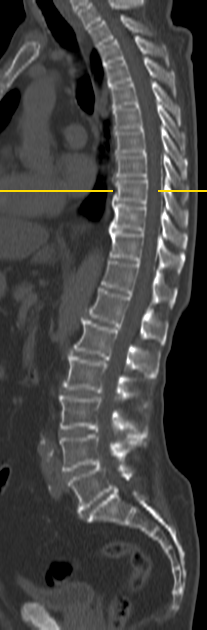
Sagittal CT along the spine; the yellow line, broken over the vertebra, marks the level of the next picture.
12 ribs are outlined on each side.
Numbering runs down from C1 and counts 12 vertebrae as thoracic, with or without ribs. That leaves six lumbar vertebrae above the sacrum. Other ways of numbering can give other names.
The line crosses the T9 vertebral body.
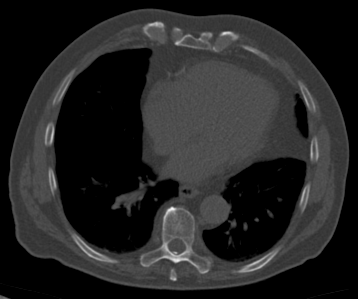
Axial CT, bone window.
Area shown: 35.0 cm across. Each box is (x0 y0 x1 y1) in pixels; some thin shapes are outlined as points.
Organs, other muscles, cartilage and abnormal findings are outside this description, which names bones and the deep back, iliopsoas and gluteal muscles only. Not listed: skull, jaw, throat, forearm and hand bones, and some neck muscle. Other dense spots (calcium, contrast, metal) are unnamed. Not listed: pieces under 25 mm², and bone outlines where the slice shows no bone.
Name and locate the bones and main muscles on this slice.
| Structure | Location |
|---|---|
| part of T8 | (170 269 175 280) |
| T9 | (141 207 209 272) |
| left rib 6 | (299 82 315 112) |
| left rib 7 | (310 138 318 161) |
| left rib 8 | (299 184 309 214) |
| left rib 9 | (233 249 278 272) and (205 258 211 266) |
| right rib 6 | (53 72 72 106) |
| right rib 7 | (45 122 53 146) |
| right rib 8 | (48 169 56 195) |
| right rib 9 | outline 73,235 78,236 94,252 117,259 118,262 105,262 91,257 77,245 |
| sternum | (173 33 210 49) |
| left paraspinal muscles | (179 264 215 280) |
| right paraspinal muscles | (133 263 169 277) |